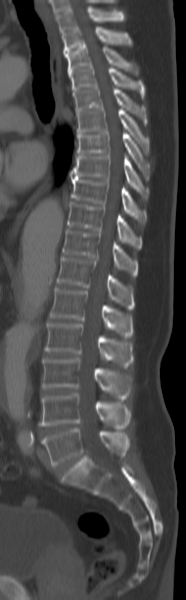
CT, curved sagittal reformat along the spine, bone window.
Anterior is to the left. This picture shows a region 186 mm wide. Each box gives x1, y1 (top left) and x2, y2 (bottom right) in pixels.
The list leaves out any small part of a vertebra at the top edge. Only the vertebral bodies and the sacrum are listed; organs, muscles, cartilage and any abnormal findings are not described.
Vertebral bodies, top to bottom:
- C7: x1=53 y1=0 x2=69 y2=11 (cut by the top edge)
- T1: x1=57 y1=13 x2=75 y2=29
- T2: x1=64 y1=31 x2=83 y2=47
- T3: x1=67 y1=48 x2=89 y2=67
- T4: x1=70 y1=69 x2=95 y2=87
- T5: x1=74 y1=90 x2=100 y2=110
- T6: x1=76 y1=110 x2=106 y2=131
- T7: x1=78 y1=134 x2=109 y2=152
- T8: x1=73 y1=156 x2=109 y2=176
- T9: x1=73 y1=180 x2=108 y2=203
- T10: x1=70 y1=204 x2=105 y2=230
- T11: x1=64 y1=232 x2=98 y2=257
- T12: x1=59 y1=259 x2=94 y2=287
- L1: x1=51 y1=291 x2=86 y2=317
- L2: x1=47 y1=324 x2=82 y2=350
- L3: x1=44 y1=360 x2=78 y2=386
- L4: x1=42 y1=394 x2=78 y2=425
- L5: x1=45 y1=429 x2=82 y2=463
- Sacrum and coccyx: x1=60 y1=456 x2=162 y2=587